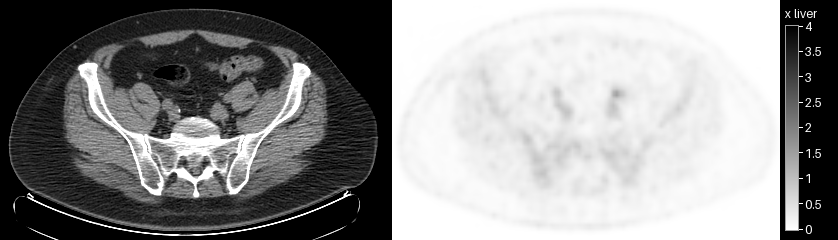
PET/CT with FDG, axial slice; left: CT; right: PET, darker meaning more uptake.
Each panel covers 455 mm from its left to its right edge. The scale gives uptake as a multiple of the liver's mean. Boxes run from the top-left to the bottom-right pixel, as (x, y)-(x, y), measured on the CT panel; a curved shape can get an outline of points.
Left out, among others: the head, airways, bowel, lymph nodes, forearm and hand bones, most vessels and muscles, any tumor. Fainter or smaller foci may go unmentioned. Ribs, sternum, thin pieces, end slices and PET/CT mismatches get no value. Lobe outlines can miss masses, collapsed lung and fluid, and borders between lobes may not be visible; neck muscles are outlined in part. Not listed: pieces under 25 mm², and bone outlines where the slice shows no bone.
Pelvic level.
The left iliac artery is at (223, 95)-(228, 102). Right iliac artery at (162, 99)-(171, 108). Left iliac vein, (211, 106)-(228, 120), about 0.7 x liver. Right iliac vein at (167, 108)-(177, 120). The left paraspinal muscles are at (201, 178)-(222, 196), about 0.4 x liver. The right paraspinal muscles are at (166, 179)-(191, 197), about 0.3 x liver. Left gluteus maximus, (248, 161)-(301, 193), about 0.2 x liver. Right gluteus maximus outline (77, 158) (87, 159) (127, 175) (140, 188) (141, 198) (135, 199) (84, 174) (74, 163): about 0.2 x liver. The left gluteus medius is at (254, 85)-(324, 168), about 0.3 x liver. The right gluteus medius is at (63, 95)-(133, 169), about 0.3 x liver. Right gluteus minimus: outline (79, 82) (84, 85) (89, 103) (103, 124) (93, 120) (85, 112) (78, 87). Left iliopsoas muscle (228, 69)-(293, 131): about 0.3 x liver. Right iliopsoas muscle, (100, 77)-(158, 132), about 0.3 x liver. Left iliac bone, outline (296, 63) (309, 70) (300, 90) (297, 108) (260, 141) (251, 160) (246, 182) (238, 191) (230, 193) (227, 176) (242, 149) (244, 137) (261, 131) (281, 111) (292, 86), about 0.5 x liver. The right iliac bone is at outline (86, 63) (96, 65) (95, 73) (101, 95) (113, 117) (130, 131) (145, 136) (143, 141) (146, 151) (162, 178) (160, 194) (153, 194) (142, 185) (129, 143) (93, 110) (88, 85) (79, 70), about 0.7 x liver. The sacrum is at (145, 132)-(242, 195), about 0.6 x liver. Vertebra at (188, 118)-(212, 125).